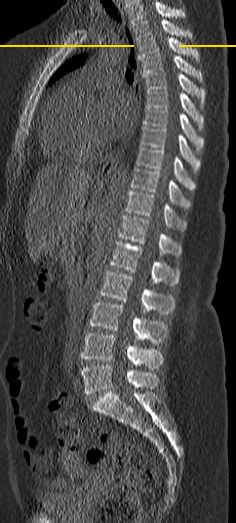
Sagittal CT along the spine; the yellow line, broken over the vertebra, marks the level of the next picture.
The line crosses the T3 vertebral body.
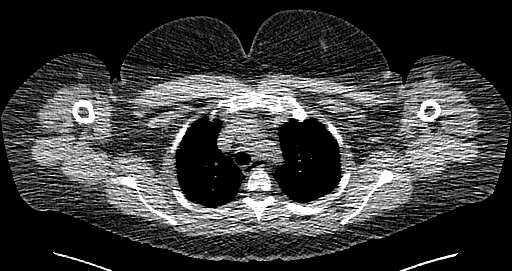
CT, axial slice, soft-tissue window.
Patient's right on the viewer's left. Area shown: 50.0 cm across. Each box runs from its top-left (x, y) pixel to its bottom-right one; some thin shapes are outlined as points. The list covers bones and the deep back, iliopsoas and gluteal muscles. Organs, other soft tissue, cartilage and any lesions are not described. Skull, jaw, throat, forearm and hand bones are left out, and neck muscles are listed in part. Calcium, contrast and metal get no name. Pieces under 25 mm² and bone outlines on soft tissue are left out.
[{"structure": "T3 vertebra", "location": "(248, 169) to (270, 190) and (244, 197) to (274, 219)"}, {"structure": "left 1st rib", "location": "(291, 98) to (307, 119)"}, {"structure": "left 2nd rib", "location": "(329, 124) to (342, 143)"}, {"structure": "left 3rd rib", "location": "(335, 174) to (348, 194)"}, {"structure": "left 4th rib", "location": "(281, 201) to (316, 213)"}, {"structure": "right 2nd rib", "location": "(172, 124) to (187, 151)"}, {"structure": "right 3rd rib", "location": "(175, 191) to (190, 208)"}, {"structure": "right 4th rib", "location": "(216, 208) to (229, 213)"}, {"structure": "sternum", "location": "(229, 91) to (281, 110)"}, {"structure": "left humerus", "location": "(418, 100) to (440, 121)"}, {"structure": "right humerus", "location": "(72, 101) to (94, 123)"}, {"structure": "left scapula", "location": "outline (384, 170) (392, 174) (391, 180) (380, 185) (355, 215) (342, 222) (360, 206)"}, {"structure": "right scapula", "location": "(122, 176) to (175, 223)"}, {"structure": "left deep back muscles", "location": "(263, 206) to (290, 225)"}, {"structure": "right deep back muscles", "location": "(229, 206) to (254, 225)"}]